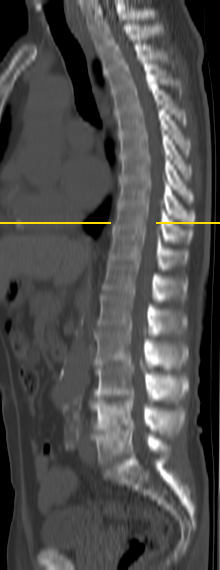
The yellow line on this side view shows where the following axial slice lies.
The line runs through the body of T10.
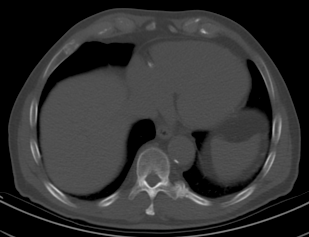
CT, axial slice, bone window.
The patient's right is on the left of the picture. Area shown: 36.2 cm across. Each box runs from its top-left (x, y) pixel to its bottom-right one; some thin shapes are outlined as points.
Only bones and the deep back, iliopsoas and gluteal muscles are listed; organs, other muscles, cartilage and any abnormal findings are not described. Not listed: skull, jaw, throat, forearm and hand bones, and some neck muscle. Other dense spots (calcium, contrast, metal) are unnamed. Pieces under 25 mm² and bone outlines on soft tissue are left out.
[{"structure": "part of T9", "location": "(146, 205) to (153, 214)"}, {"structure": "T10", "location": "(128, 148) to (178, 199)"}, {"structure": "left rib 6", "location": "(259, 64) to (273, 97)"}, {"structure": "left rib 7", "location": "(272, 117) to (280, 143)"}, {"structure": "left rib 8", "location": "(263, 153) to (274, 175)"}, {"structure": "left rib 9", "location": "(222, 187) to (253, 206)"}, {"structure": "left rib 10", "location": "outline (177, 181) (183, 182) (191, 193) (207, 201) (208, 204) (204, 205) (183, 195) (180, 196) (182, 187)"}, {"structure": "right rib 6", "location": "outline (63, 48) (69, 53) (47, 76) (43, 76) (48, 64)"}, {"structure": "right rib 7", "location": "(30, 101) to (36, 126)"}, {"structure": "right rib 8", "location": "(31, 142) to (40, 164)"}, {"structure": "right rib 9", "location": "(46, 183) to (75, 207)"}, {"structure": "right rib 10", "location": "(100, 192) to (119, 205)"}, {"structure": "left paraspinal muscles", "location": "(156, 196) to (201, 217)"}, {"structure": "right paraspinal muscles", "location": "(108, 195) to (146, 216)"}]